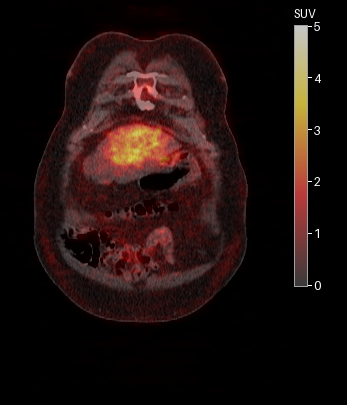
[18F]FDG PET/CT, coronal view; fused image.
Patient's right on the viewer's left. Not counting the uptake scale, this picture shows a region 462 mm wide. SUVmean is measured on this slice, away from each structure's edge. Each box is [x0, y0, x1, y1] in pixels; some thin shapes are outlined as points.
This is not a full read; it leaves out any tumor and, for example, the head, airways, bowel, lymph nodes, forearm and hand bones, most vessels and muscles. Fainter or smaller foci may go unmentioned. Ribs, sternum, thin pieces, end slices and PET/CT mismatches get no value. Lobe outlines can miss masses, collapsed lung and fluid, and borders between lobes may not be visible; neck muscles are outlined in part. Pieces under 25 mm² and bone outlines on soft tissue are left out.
The plane lies in the front part of the trunk.
Outlined structures:
- Liver: [82, 124, 180, 183]; SUVmean about 1.9
- Stomach: [137, 150, 201, 192]; SUVmean about 0.3
- Sternum: [133, 71, 155, 110]